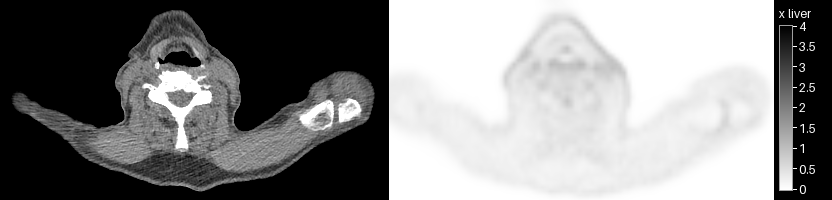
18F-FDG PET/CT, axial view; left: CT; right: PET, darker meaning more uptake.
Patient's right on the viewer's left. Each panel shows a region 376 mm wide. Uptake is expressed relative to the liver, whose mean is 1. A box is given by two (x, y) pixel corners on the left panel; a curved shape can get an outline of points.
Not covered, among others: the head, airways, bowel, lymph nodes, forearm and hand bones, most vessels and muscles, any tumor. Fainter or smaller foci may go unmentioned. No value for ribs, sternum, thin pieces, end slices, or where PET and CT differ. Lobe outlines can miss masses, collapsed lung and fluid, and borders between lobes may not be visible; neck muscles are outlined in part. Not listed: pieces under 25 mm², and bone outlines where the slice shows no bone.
The slice passes through the lower neck.
Left deep back muscles (part), (190, 119)-(208, 144), mean uptake 0.5 times the liver's. Right deep back muscles (part) at (149, 121)-(168, 143). The left clavicle is at (299, 101)-(333, 127), mean uptake 0.1 times the liver's. Left scapula: (338, 99)-(360, 121). Cervical vertebrae (parts of three levels), (166, 71)-(183, 77) and outline (163, 73) (173, 79) (185, 73) (193, 81) (205, 76) (197, 82) (200, 90) (163, 91) (176, 111) (182, 111) (198, 99) (209, 99) (206, 103) (193, 104) (183, 116) (182, 126) (165, 104) (150, 100) (150, 90) (144, 87) (144, 84) (149, 84) (155, 90) (163, 81) (160, 78) and (192, 91)-(211, 101) and (176, 127)-(186, 147), mean uptake 0.5 times the liver's.